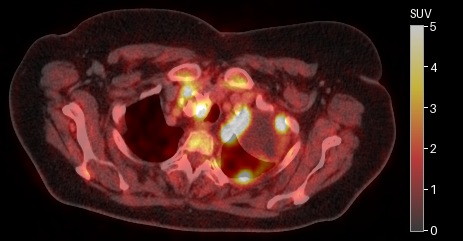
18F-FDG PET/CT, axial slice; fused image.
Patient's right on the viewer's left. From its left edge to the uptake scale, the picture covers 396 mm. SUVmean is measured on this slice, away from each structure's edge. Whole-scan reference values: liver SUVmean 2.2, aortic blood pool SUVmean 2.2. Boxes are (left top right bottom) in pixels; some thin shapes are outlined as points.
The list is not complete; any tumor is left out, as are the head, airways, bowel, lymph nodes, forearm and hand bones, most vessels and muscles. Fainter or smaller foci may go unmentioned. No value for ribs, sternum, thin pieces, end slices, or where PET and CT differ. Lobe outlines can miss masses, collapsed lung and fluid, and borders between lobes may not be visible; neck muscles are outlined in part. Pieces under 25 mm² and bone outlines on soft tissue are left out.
Lower neck and top of the chest.
Outlined structures:
Left upper lobe: (222 143 272 177)
Right upper lobe: (127 96 181 160); SUVmean about 0.6, well below the liver
Left thyroid lobe: (213 83 227 99)
Left deep back muscles: (194 178 223 200); SUVmean about 1.3
Right deep back muscles: (156 172 186 195); SUVmean about 1.1
Left clavicle: (225 68 253 88); SUVmean about 2.6
Right clavicle: (167 63 199 80); SUVmean about 2.2
Left scapula: outline 330,136 337,136 340,142 326,150 323,164 308,177 304,188 307,199 295,203 291,198 283,198 269,207 269,200 294,191 305,180 320,160 323,141; SUVmean about 1.6
Right scapula: outline 73,102 83,113 93,153 100,160 122,167 126,187 120,187 119,175 113,167 94,159 87,163 89,178 77,171 83,161 83,151 76,138 74,120 63,112 63,107; SUVmean about 1.3
Vertebrae (parts of two levels): (183 131 213 154) and outline 183,155 187,158 192,174 203,163 208,162 208,168 216,172 222,184 215,184 204,170 200,170 191,181 184,170 172,170 168,173 163,170 169,163 179,162; SUVmean about 3.0
Right ribs: (140 82 161 99) and (113 106 124 122) and (113 130 135 160) and (162 147 182 165)
Left ribs: (256 95 272 111) and (285 118 298 132) and (277 143 300 171) and (213 160 229 182)
Focal uptake in the lower neck or upper chest, left of the midline, next to the left upper lobe, at (220 106 250 144): peak over SUV 5, where the scale ends. There is a focus of increased uptake in the lower neck or upper chest, left of the midline, next to a left rib (peak over SUV 5, where the scale ends), at (275 114 288 133). A focus of increased uptake lies in the chest, left of the midline, next to the left upper lobe, at (235 169 254 183); peak over SUV 5, where the scale ends. There is a focus of increased uptake in the lower neck or upper chest, near the midline (peak over SUV 5, where the scale ends), at (193 101 209 120). Focal uptake in the lower neck or upper chest, near the midline, next to the right clavicle, at (178 81 196 106): peak over SUV 5, where the scale ends.